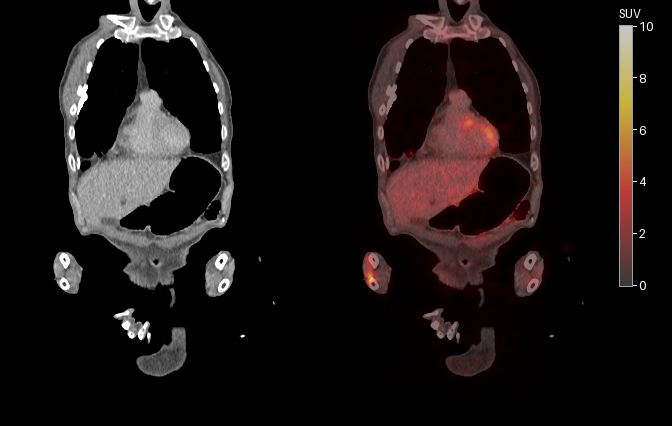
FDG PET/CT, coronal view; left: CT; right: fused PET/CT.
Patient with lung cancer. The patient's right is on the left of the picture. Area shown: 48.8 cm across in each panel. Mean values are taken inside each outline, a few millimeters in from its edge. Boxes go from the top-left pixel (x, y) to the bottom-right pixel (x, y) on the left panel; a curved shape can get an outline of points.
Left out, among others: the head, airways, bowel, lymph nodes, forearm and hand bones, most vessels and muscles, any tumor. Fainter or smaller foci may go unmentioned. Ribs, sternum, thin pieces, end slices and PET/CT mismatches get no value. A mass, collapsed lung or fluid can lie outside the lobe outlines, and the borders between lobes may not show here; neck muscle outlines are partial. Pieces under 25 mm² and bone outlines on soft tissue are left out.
The plane lies in the front part of the trunk.
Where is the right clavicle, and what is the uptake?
At (108, 15) to (134, 29); SUVmean about 1.2.
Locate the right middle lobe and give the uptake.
At (76, 107) to (123, 155); SUVmean about 0.3.
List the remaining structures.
Right upper lobe: (84, 39) to (138, 110); SUVmean about 0.3
Left upper lobe: (142, 39) to (219, 151); SUVmean about 0.4
Myocardium: (155, 114) to (191, 153); SUVmean about 2.7
Left clavicle: (159, 15) to (172, 29); SUVmean about 1.3
Right ribs: (98, 39) to (103, 48) and (87, 62) to (91, 72) and (77, 86) to (85, 95) and (70, 105) to (78, 115) and (70, 128) to (73, 138) and (68, 154) to (77, 170)
Pulmonary artery: (142, 90) to (158, 100)
Sternum: (129, 24) to (165, 38) and (167, 28) to (171, 38)
Left ribs: (190, 38) to (195, 46) and (203, 62) to (207, 70) and (213, 84) to (217, 93) and (218, 103) to (222, 113) and (221, 128) to (225, 140) and (221, 154) to (228, 164)
Left ventricle: (164, 122) to (186, 149); SUVmean about 2.9
Liver: (77, 158) to (179, 224); SUVmean about 2.0
Gallbladder: (102, 218) to (114, 222)
Stomach: (143, 156) to (220, 234); SUVmean about 0.3
Right ventricle: (124, 96) to (170, 157); SUVmean about 1.5
A focus of increased uptake lies in or next to an elbow, forearm or hand, at (58, 272) to (64, 280); peak SUV 6.1 in this picture.